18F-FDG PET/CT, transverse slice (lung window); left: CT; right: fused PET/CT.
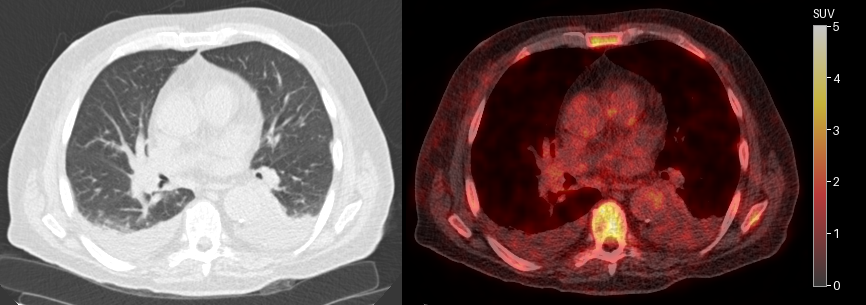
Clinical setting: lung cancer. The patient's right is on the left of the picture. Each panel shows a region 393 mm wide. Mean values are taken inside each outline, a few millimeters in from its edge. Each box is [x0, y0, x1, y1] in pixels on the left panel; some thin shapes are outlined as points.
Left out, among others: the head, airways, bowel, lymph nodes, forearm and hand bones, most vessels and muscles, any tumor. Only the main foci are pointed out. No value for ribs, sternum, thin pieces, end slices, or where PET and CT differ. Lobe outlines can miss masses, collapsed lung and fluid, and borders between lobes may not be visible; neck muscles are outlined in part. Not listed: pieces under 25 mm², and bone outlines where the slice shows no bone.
Chest.
On this slice:
Lower lobe of the left lung: [272, 148, 333, 218]; mean SUV 0.5
Lower lobe of the right lung: [66, 159, 194, 234]; mean SUV 0.6
Middle lobe of the right lung: [66, 65, 159, 175]; mean SUV 0.5
Upper lobe of the left lung: [201, 40, 333, 168]; mean SUV 0.4
Upper lobe of the right lung: [111, 49, 196, 90]; mean SUV 0.3
Left atrium: [200, 142, 236, 170]
Aorta: [161, 99, 199, 135] and [223, 186, 259, 221]; mean SUV 1.5
Right ventricular outflow tract where it becomes the main pulmonary artery: [203, 82, 234, 122]; mean SUV 1.5
Left paraspinal muscles: [212, 259, 254, 275]; mean SUV 0.7
Right paraspinal muscles: [157, 260, 200, 278]; mean SUV 0.9
Left scapula: [335, 202, 360, 230]; mean SUV 2.1
Right scapula: [43, 215, 64, 236]
Sternum: [179, 31, 218, 46]
Vertebrae (parts of two levels): [169, 202, 237, 265] and [203, 263, 210, 273]; mean SUV 3.2
Right ribs: [63, 100, 77, 144] and [60, 179, 73, 216] and outline 83,239 93,243 107,256 132,264 134,267 123,270 112,269 92,255
Left ribs: [271, 37, 297, 58] and [323, 89, 336, 118] and [334, 142, 340, 170] and outline 332,193 333,201 330,212 319,232 307,247 294,253 311,238 323,206